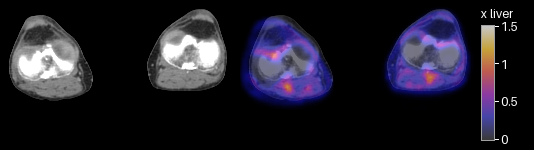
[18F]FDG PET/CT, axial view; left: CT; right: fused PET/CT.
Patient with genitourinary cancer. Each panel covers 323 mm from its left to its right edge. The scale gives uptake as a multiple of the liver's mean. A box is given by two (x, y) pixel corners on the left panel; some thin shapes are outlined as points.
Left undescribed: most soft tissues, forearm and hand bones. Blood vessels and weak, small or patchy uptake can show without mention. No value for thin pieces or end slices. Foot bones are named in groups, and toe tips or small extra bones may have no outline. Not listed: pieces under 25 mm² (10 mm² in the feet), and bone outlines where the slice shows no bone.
At or near the knees.
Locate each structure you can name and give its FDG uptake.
[{"structure": "right femur", "location": "(61, 43)-(71, 55)"}, {"structure": "left tibia", "location": "(163, 32)-(220, 70)", "uptake": "mean uptake 0.1 times the liver's"}, {"structure": "right tibia", "location": "(17, 43)-(73, 79)", "uptake": "mean uptake 0.1 times the liver's outside the focus"}]
A focus of increased uptake lies in the right tibia, at (31, 53)-(35, 56); peak uptake 0.9 times the liver's mean. A blood vessel, other physiologic uptake, inflammation or a lesion can look like this.